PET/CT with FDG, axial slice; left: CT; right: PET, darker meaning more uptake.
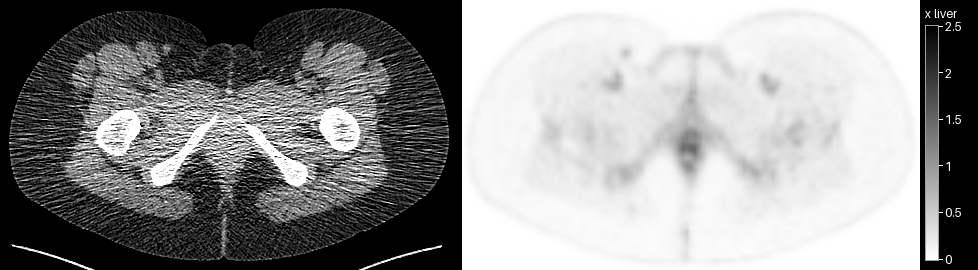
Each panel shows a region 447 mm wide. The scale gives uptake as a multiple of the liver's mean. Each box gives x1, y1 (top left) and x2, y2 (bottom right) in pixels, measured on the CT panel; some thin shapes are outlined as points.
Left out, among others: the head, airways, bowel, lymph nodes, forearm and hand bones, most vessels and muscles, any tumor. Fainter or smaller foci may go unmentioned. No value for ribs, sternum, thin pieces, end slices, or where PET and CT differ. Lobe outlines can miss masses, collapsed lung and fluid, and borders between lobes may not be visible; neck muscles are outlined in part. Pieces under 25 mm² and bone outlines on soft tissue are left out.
Pelvis.
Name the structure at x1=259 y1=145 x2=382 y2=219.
Left gluteus maximus, mean uptake 0.2 times the liver's.
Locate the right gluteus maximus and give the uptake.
At x1=72 y1=146 x2=191 y2=216; mean uptake 0.2 times the liver's.
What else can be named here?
Left femur: x1=319 y1=107 x2=359 y2=152; mean uptake 0.4 times the liver's
Right ischium and pubic bone: outline 215,112 224,115 222,121 212,125 204,138 185,155 170,182 155,185 149,171 152,166 176,154 191,138 192,132; mean uptake 0.6 times the liver's
Left iliopsoas: x1=316 y1=100 x2=322 y2=108
Left ischium and pubic bone: outline 232,114 241,115 246,123 258,128 277,151 305,165 305,181 301,185 289,184 279,166 254,144 241,125 232,121; mean uptake 0.6 times the liver's
Right femur: x1=95 y1=109 x2=140 y2=155; mean uptake 0.3 times the liver's